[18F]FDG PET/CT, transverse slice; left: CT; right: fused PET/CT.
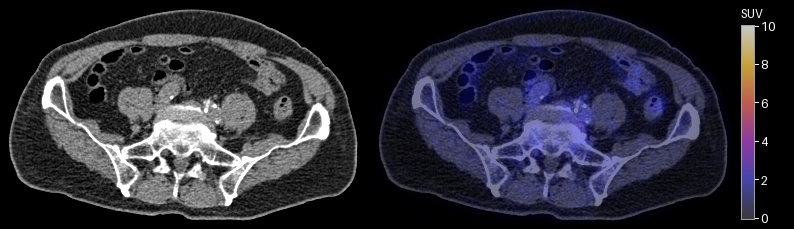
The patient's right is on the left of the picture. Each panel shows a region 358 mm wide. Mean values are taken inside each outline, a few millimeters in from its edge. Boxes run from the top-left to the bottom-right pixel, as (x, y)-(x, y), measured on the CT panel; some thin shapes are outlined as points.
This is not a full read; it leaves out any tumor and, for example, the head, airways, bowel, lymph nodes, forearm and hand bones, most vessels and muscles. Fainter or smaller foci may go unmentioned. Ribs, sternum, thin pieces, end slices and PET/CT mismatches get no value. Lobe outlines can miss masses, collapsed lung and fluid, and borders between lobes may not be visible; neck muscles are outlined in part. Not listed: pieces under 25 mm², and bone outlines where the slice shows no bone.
The slice passes through the pelvis.
On this slice:
- Left iliac artery: (204, 100)-(222, 122)
- Right iliac artery: (158, 81)-(179, 102); mean SUV 1.7
- Left iliac vein: (186, 100)-(199, 108)
- Right iliac vein: (153, 100)-(165, 113)
- Left paraspinal muscles: (181, 178)-(217, 207); mean SUV 0.8
- Right paraspinal muscles: (137, 172)-(171, 200); mean SUV 0.8
- Left gluteus medius: (243, 138)-(317, 190); mean SUV 0.7
- Right gluteus medius: outline (49, 111) (82, 132) (100, 149) (111, 161) (114, 173) (106, 176) (67, 153) (47, 128) (44, 115); mean SUV 0.8
- Left psoas muscle: (223, 94)-(254, 128); mean SUV 0.8
- Left iliacus muscle: (244, 134)-(286, 153) and (297, 117)-(305, 131); mean SUV 0.7
- Right psoas muscle: (120, 87)-(152, 120); mean SUV 0.9
- Right iliacus muscle: (86, 121)-(119, 142)
- Left iliac bone: outline (317, 101) (328, 114) (328, 134) (323, 139) (312, 137) (289, 147) (275, 148) (258, 159) (237, 184) (236, 196) (224, 205) (226, 198) (220, 188) (220, 178) (236, 168) (241, 158) (257, 157) (277, 144) (286, 144) (299, 137) (310, 109); mean SUV 1.0
- Right iliac bone: outline (55, 75) (63, 78) (66, 108) (71, 116) (85, 124) (104, 143) (117, 146) (126, 162) (139, 172) (128, 188) (129, 196) (124, 196) (116, 185) (118, 177) (112, 160) (100, 144) (82, 126) (52, 106) (44, 108) (44, 87); mean SUV 1.0
- Sacrum: (121, 120)-(240, 167) and (189, 164)-(202, 177) and (153, 158)-(169, 173) and (175, 174)-(182, 182); mean SUV 1.4